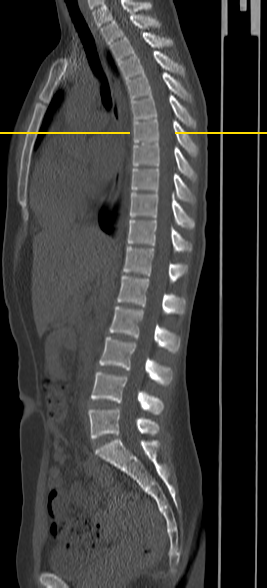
The yellow line on this side view shows where the following axial slice lies.
The slice is at T7.
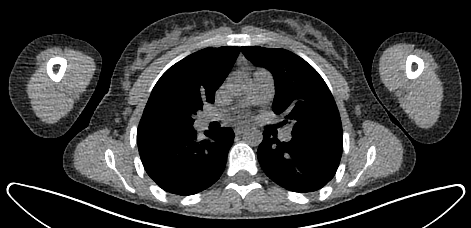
Axial CT, soft-tissue window.
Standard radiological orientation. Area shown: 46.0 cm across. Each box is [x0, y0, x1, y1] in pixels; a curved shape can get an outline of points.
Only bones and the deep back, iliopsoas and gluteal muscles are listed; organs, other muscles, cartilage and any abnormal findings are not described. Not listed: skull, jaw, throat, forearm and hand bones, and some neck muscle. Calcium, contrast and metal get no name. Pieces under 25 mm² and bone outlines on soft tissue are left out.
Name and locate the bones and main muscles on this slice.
| Structure | Location |
|---|---|
| T7 | [228, 144, 256, 174] and [226, 183, 260, 197] |
| left rib 3 | [300, 54, 331, 90] |
| left rib 4 | [343, 134, 348, 151] |
| left rib 5 | [337, 164, 344, 180] |
| left rib 6 | [320, 188, 331, 199] |
| left rib 7 | [287, 192, 307, 203] |
| right rib 3 | [151, 54, 183, 88] |
| right rib 4 | [131, 127, 136, 146] |
| right rib 5 | [135, 158, 142, 176] |
| right rib 6 | [151, 186, 165, 200] |
| right rib 7 | [181, 194, 201, 203] |
| sternum | [226, 34, 250, 45] |
| left humerus | [406, 55, 423, 78] |
| right humerus | [46, 57, 66, 81] |
| left scapula | [349, 147, 375, 185] |
| right scapula | [105, 150, 133, 191] |
| left paraspinal muscles | [248, 191, 282, 208] |
| right paraspinal muscles | [206, 191, 239, 208] |